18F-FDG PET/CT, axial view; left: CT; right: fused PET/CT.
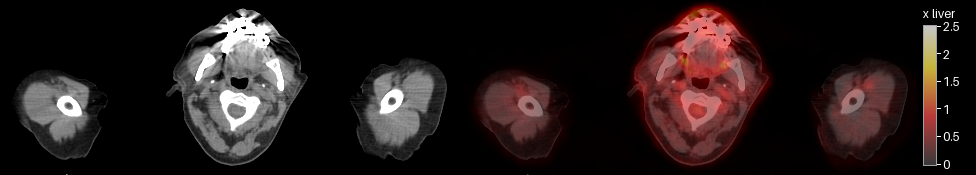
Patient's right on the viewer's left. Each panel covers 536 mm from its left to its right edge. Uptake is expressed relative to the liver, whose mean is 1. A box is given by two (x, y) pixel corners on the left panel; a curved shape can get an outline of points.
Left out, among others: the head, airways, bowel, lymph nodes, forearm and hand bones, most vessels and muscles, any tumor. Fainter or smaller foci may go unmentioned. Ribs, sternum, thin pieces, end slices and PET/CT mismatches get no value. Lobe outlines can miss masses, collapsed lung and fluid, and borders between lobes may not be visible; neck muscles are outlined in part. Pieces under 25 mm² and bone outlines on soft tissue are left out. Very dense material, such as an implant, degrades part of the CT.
Level of the upper cervical spine.
Outlined structures:
Left humerus: (381, 89)-(403, 112); mean uptake 0.3 times the liver's
Right humerus: (57, 96)-(80, 115); mean uptake 0.3 times the liver's
Cervical vertebra: (221, 91)-(259, 130)